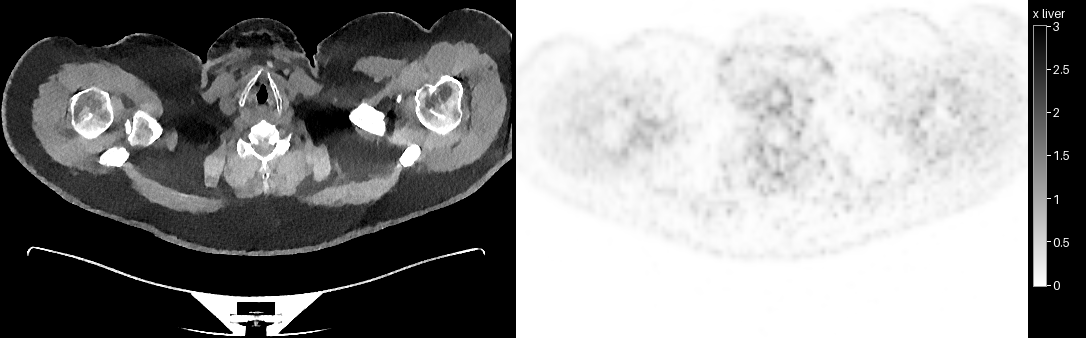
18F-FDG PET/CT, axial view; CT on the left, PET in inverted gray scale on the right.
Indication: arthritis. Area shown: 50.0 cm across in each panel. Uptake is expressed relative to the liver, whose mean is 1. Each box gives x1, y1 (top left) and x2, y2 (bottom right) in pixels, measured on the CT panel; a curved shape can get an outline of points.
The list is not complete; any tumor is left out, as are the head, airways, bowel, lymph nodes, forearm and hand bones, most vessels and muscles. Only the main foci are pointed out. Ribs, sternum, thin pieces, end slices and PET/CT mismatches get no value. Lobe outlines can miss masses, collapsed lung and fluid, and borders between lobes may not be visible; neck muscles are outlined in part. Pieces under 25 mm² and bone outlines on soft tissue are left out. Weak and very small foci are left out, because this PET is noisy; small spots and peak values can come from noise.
Middle of the neck.
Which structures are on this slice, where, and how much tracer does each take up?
| Structure | Location | Uptake |
|---|---|---|
| left deep back muscles (part) | x1=272 y1=155 x2=303 y2=186 | mean uptake 0.3 times the liver's |
| right deep back muscles (part) | x1=228 y1=160 x2=254 y2=186 | mean uptake 0.4 times the liver's |
| left clavicle | x1=344 y1=105 x2=381 y2=131 | mean uptake 0.3 times the liver's |
| right clavicle | x1=129 y1=111 x2=169 y2=144 | mean uptake 0.5 times the liver's |
| left humerus | x1=416 y1=74 x2=463 y2=133 | mean uptake 0.4 times the liver's |
| right humerus | x1=70 y1=86 x2=114 y2=139 | mean uptake 0.3 times the liver's |
| left scapula | outline 402,89 404,89 404,96 398,103 398,110 405,116 412,117 418,130 405,128 397,116 387,113 and x1=399 y1=145 x2=420 y2=168 | mean uptake 0.3 times the liver's |
| right scapula | x1=101 y1=148 x2=128 y2=167 and x1=126 y1=123 x2=129 y2=135 | mean uptake 0.3 times the liver's |
| cervical vertebrae (parts of two levels) | x1=252 y1=120 x2=274 y2=133 and outline 252,129 252,135 260,144 252,144 251,148 264,159 276,148 275,144 265,144 275,129 280,129 278,136 281,140 294,134 287,142 286,153 276,154 266,165 268,178 262,178 264,168 257,158 251,154 241,158 236,150 238,139 248,142 247,132 | - |